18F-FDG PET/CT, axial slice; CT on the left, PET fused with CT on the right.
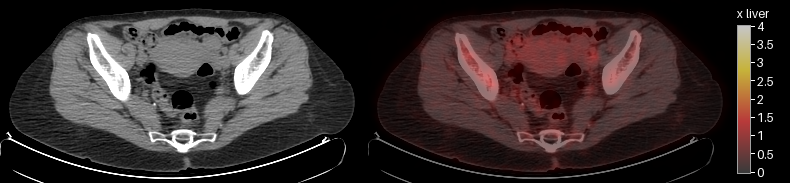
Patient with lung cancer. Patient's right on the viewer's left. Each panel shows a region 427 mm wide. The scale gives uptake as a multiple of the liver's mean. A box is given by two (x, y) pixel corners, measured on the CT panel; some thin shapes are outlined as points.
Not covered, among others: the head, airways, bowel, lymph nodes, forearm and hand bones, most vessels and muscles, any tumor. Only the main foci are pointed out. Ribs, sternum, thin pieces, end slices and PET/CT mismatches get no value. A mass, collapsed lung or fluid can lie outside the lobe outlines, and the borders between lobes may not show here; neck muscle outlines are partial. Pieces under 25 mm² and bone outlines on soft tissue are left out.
The slice passes through the pelvis.
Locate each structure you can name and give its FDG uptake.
Left iliac artery: (222, 47)-(227, 53). Right iliac artery: (138, 47)-(142, 52). Left iliac vein at (220, 55)-(228, 67). Right iliac vein: (137, 53)-(146, 65). Left gluteus maximus outline (303, 88) (305, 98) (294, 110) (263, 121) (228, 143) (218, 142) (224, 127) (244, 109) (288, 91): mean uptake 0.3 times the liver's. The right gluteus maximus is at outline (55, 93) (71, 95) (135, 123) (145, 132) (149, 144) (141, 146) (115, 133) (68, 118) (58, 108), mean uptake 0.3 times the liver's. Left gluteus medius (250, 36)-(308, 101): mean uptake 0.3 times the liver's. The right gluteus medius is at (53, 41)-(113, 106), mean uptake 0.3 times the liver's. The left gluteus minimus is at outline (281, 33) (288, 36) (284, 59) (267, 79) (259, 83) (259, 78) (273, 57) (275, 38), mean uptake 0.3 times the liver's. The right gluteus minimus is at outline (77, 35) (82, 37) (87, 56) (104, 80) (106, 90) (79, 63) (74, 48), mean uptake 0.4 times the liver's. The left iliopsoas is at (227, 21)-(269, 62), mean uptake 0.3 times the liver's. Right iliopsoas (90, 27)-(134, 68): mean uptake 0.4 times the liver's. The left ilium is at (234, 31)-(272, 93), mean uptake 0.7 times the liver's. Right ilium (87, 34)-(129, 100): mean uptake 0.8 times the liver's. The sacrum is at (149, 130)-(215, 152), mean uptake 0.4 times the liver's.